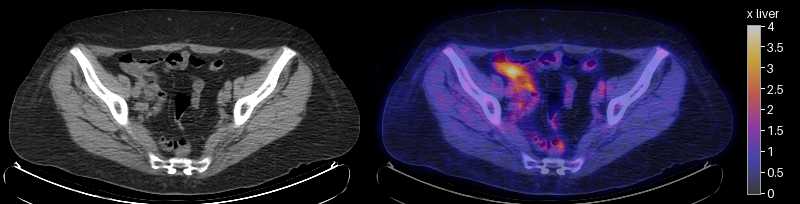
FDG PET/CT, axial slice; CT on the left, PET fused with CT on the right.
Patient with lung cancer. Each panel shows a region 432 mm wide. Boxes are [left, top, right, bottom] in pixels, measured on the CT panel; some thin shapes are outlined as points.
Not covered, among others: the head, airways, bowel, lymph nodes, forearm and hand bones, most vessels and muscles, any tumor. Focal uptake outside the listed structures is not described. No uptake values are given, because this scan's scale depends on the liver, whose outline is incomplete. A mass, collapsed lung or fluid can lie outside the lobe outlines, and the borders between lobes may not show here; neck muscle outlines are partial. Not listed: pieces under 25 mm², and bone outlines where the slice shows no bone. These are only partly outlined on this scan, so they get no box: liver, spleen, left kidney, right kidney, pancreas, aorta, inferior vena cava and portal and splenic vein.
Pelvic level.
| Structure | Location |
|---|---|
| left external iliac artery | [224, 81, 230, 89] |
| right external iliac artery | [135, 82, 140, 87] |
| left external iliac vein | [220, 90, 230, 102] |
| right external iliac vein | [132, 87, 140, 97] |
| left gluteus maximus | outline 290,118 296,118 297,122 288,132 221,171 211,169 217,157 247,135 |
| right gluteus maximus | outline 64,113 72,114 95,131 131,147 145,159 150,169 142,171 86,149 70,135 64,123 |
| left gluteus medius | outline 301,67 310,76 308,92 301,108 278,120 250,128 250,123 261,109 288,87 |
| right gluteus medius | outline 60,66 66,67 73,89 113,125 112,130 102,128 58,104 52,87 52,77 |
| left gluteus minimus | outline 288,61 292,61 295,67 286,85 278,95 259,106 261,100 275,87 279,74 |
| right gluteus minimus | outline 70,58 76,62 87,85 105,103 107,112 77,87 68,65 |
| left iliopsoas | outline 275,54 279,55 279,59 259,87 249,95 237,97 232,90 233,82 240,77 248,77 |
| right iliopsoas | [91, 59, 130, 97] |
| left ilium | outline 284,48 290,49 294,54 283,66 273,89 252,108 242,123 235,125 236,103 255,92 268,79 |
| right ilium | outline 74,47 86,59 100,83 123,99 127,112 126,125 116,120 109,106 89,86 78,60 70,51 |
| sacrum | [150, 154, 210, 174] |